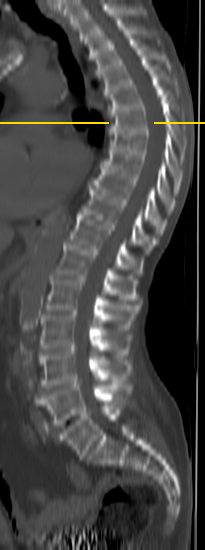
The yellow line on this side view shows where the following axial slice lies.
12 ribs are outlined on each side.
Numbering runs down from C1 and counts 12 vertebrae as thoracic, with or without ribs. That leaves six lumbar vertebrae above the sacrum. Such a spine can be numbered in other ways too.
The slice is at T7.
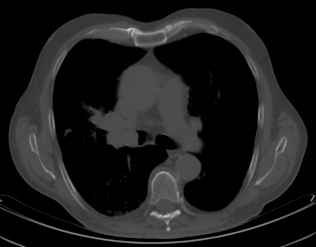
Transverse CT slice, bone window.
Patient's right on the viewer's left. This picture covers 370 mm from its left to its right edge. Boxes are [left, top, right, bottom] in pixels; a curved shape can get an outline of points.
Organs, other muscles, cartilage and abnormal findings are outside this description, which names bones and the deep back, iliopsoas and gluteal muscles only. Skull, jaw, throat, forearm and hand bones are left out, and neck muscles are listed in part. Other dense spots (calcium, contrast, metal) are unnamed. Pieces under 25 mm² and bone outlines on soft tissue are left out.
Anatomy:
- T7: [151, 171, 178, 204] and [150, 211, 180, 224]
- Sternum: [131, 27, 170, 46]
- Left scapula: outline 282,137 286,138 284,149 277,155 272,169 259,183 255,184 255,182 272,167 276,147
- Right scapula: [29, 134, 55, 178]
- Left paraspinal muscles: [172, 216, 198, 229]
- Right paraspinal muscles: [134, 219, 162, 231]
- Right ribs: [52, 53, 65, 77] and [49, 112, 54, 137] and outline 60,164 62,164 67,177 85,209 76,201 67,187 61,173
- Left ribs: [247, 58, 258, 78] and [258, 105, 263, 127] and [248, 151, 257, 183]